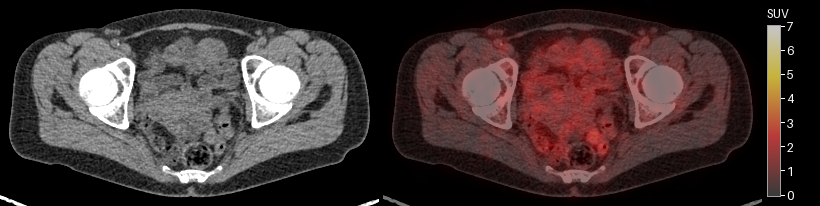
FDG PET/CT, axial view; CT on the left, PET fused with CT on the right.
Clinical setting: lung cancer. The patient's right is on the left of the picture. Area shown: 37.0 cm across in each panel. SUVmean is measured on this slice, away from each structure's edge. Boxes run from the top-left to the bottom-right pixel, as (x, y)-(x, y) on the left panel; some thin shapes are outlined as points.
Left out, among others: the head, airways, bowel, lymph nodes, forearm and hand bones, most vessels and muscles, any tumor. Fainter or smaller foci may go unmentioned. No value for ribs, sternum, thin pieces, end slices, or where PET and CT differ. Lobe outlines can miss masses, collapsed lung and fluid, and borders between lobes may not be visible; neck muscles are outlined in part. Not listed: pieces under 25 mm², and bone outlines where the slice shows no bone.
Pelvic level.
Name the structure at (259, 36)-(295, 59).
Left iliopsoas, SUVmean about 0.7.
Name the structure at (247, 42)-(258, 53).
Left external iliac or femoral vein.
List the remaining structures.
Right external iliac or femoral vein: (120, 43)-(130, 55)
Right gluteus minimus: outline (60, 79) (67, 82) (73, 95) (84, 106) (87, 115) (71, 107) (62, 98) (57, 90) (57, 83); SUVmean about 0.8
Right external iliac or femoral artery: (111, 39)-(119, 47)
Right gluteus maximus: outline (43, 116) (82, 123) (141, 150) (155, 160) (166, 178) (154, 178) (89, 150) (46, 141) (40, 130); SUVmean about 0.5
Left femur: (259, 64)-(299, 102); SUVmean about 0.5
Left ilium and acetabulum: (240, 56)-(292, 127); SUVmean about 1.0
Right iliopsoas: (80, 37)-(118, 59); SUVmean about 0.7
Right femur: (78, 67)-(117, 105); SUVmean about 0.5
Left external iliac or femoral artery: (257, 37)-(266, 45)
Sacrum: (163, 165)-(220, 181)
Right ilium and acetabulum: (90, 57)-(135, 128); SUVmean about 1.0
Left gluteus minimus: (296, 59)-(321, 110); SUVmean about 0.8
Left gluteus medius: (311, 63)-(341, 116); SUVmean about 0.7
Right gluteus medius: (33, 60)-(62, 115); SUVmean about 0.8
Left gluteus maximus: outline (336, 109) (341, 109) (343, 122) (333, 138) (279, 153) (242, 172) (227, 172) (228, 163) (236, 154) (252, 148) (280, 129) (318, 119); SUVmean about 0.5